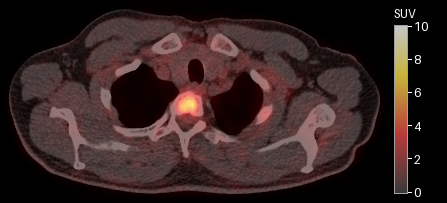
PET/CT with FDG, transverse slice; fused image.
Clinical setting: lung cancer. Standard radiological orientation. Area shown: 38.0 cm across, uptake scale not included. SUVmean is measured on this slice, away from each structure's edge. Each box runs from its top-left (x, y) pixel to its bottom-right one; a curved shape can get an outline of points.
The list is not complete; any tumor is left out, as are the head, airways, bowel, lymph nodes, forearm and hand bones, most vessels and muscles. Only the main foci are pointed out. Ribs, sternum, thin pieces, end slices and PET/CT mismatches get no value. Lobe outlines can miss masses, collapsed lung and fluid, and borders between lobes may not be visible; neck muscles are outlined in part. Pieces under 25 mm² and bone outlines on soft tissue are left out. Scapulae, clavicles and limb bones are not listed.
The slice passes through the thoracic inlet.
On this slice:
Left upper lobe: (212, 75) to (260, 133); SUVmean 0.5
Right upper lobe: (112, 66) to (176, 127); SUVmean 0.4
Left deep back muscles: (191, 135) to (216, 157); SUVmean 0.7
Right deep back muscles: (152, 134) to (179, 157); SUVmean 0.8
Vertebrae (parts of two levels): (170, 91) to (203, 116) and (150, 117) to (178, 139) and (193, 122) to (205, 129) and (178, 126) to (203, 155) and (206, 133) to (217, 142)
Right ribs: (115, 61) to (139, 76) and (101, 89) to (110, 108) and outline (166, 113) (169, 113) (166, 121) (149, 134) (125, 134) (115, 128) (115, 126) (126, 129) (147, 128) (160, 120)
Left ribs: (251, 71) to (268, 90) and (257, 106) to (271, 124) and (214, 129) to (233, 141)
There is a focus of increased uptake in the spine (peak SUV 6.8 in this picture), at (178, 95) to (197, 115).